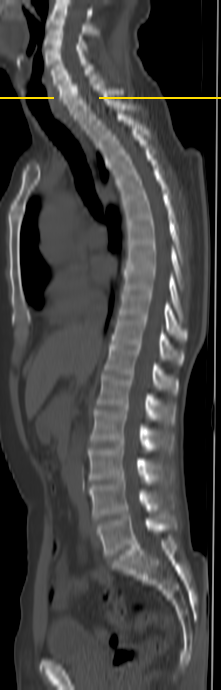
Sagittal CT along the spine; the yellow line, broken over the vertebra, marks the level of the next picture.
The line crosses the C7 vertebral body.
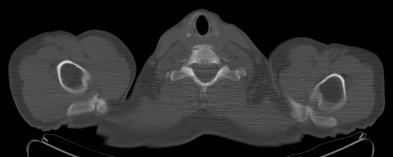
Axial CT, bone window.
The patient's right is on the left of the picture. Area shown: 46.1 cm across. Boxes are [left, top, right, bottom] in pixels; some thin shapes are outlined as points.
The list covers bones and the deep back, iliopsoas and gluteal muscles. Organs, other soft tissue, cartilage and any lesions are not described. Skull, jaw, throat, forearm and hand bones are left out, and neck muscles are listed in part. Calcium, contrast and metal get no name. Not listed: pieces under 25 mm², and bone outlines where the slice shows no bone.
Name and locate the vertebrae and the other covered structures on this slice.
[{"structure": "part of C6", "location": "[194, 45, 210, 49]"}, {"structure": "C7", "location": "[179, 49, 220, 64] and [199, 81, 211, 91]"}, {"structure": "part of T1", "location": "[211, 67, 239, 83] and [171, 67, 198, 83]"}, {"structure": "left rib 1", "location": "[236, 69, 245, 75]"}, {"structure": "left clavicle", "location": "[291, 100, 308, 120]"}, {"structure": "right clavicle", "location": "[96, 98, 105, 111]"}, {"structure": "left humerus", "location": "[310, 73, 345, 113]"}, {"structure": "right humerus", "location": "[57, 60, 90, 96]"}, {"structure": "left scapula", "location": "[308, 102, 335, 125]"}, {"structure": "right scapula", "location": "[68, 90, 97, 114]"}, {"structure": "left paraspinal muscles (part)", "location": "[209, 84, 230, 109]"}, {"structure": "right paraspinal muscles (part)", "location": "[173, 81, 196, 107]"}]